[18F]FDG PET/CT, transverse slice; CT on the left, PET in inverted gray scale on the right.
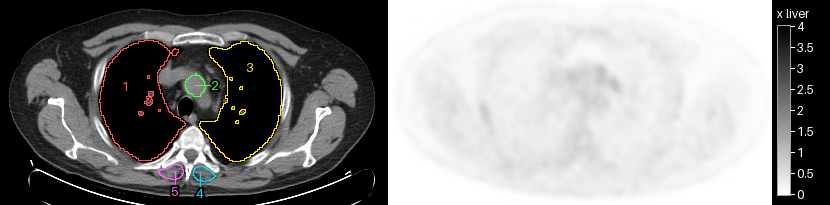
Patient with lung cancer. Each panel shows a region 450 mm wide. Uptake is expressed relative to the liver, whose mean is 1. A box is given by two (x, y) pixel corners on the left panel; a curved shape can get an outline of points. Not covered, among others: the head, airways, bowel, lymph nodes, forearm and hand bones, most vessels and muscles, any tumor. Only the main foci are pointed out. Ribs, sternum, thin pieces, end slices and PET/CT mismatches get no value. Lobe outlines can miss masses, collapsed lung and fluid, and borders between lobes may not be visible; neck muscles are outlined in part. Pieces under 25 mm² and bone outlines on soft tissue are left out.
Chest.
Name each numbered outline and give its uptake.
1: right upper lobe, mean uptake 0.3 times the liver's
2: aorta
3: left upper lobe, mean uptake 0.3 times the liver's
4: left deep back muscles, mean uptake 0.4 times the liver's
5: right deep back muscles, mean uptake 0.4 times the liver's
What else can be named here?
Left scapula: outline (319, 107) (328, 108) (330, 112) (320, 120) (312, 144) (311, 152) (315, 161) (305, 165) (306, 153) (303, 150) (269, 160) (283, 150) (297, 148) (310, 137) (315, 124) (315, 111)
Right scapula: outline (51, 98) (63, 99) (64, 121) (79, 142) (109, 154) (115, 161) (101, 152) (84, 147) (76, 149) (75, 157) (68, 156) (65, 151) (71, 147) (73, 139) (63, 124) (61, 108) (49, 103)
Sternum: (173, 32)-(222, 44)
Vertebrae (parts of two levels): (178, 126)-(204, 149) and (162, 148)-(186, 167) and (195, 150)-(217, 171) and (182, 161)-(192, 178)
Right ribs: (94, 64)-(104, 89) and (95, 120)-(109, 144) and outline (176, 142) (178, 145) (177, 149) (174, 150) (158, 167) (138, 168) (144, 164) (161, 159) (173, 148)
Left ribs: (281, 86)-(289, 119) and (204, 146)-(213, 159) and (248, 152)-(265, 165)